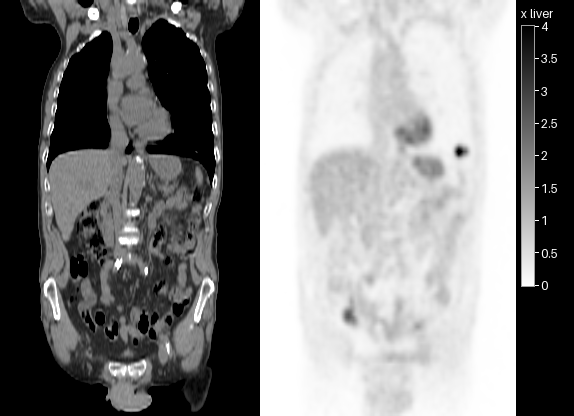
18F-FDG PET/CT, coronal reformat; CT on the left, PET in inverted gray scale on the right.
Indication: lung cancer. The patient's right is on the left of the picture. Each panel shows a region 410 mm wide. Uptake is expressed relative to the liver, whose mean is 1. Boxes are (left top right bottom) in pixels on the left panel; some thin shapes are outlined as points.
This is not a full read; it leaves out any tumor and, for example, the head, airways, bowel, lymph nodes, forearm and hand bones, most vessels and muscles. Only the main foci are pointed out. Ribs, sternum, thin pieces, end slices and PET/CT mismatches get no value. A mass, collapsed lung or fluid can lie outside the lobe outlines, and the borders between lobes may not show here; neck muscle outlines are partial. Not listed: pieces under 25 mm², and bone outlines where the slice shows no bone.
The plane lies in the middle of the trunk.
| Structure | Location | Uptake |
|---|---|---|
| left adrenal gland | (149 175 155 190) | - |
| liver | (49 150 110 240) and (122 156 126 165) | here 1.0 times the whole liver's mean |
| left lower lobe | outline 207,119 210,122 210,130 212,131 212,152 215,160 212,180 208,169 200,162 202,156 207,156 210,152 208,147 203,146 202,143 197,143 193,147 193,155 196,156 196,159 194,159 193,155 177,155 176,152 149,152 147,149 147,147 160,147 161,144 166,144 167,141 170,141 172,134 175,131 179,131 180,128 185,128 186,125 191,125 192,122 206,122 | mean uptake 0.2 times the liver's |
| right lower lobe | (47 119 109 168) and (126 147 131 152) | mean uptake 0.2 times the liver's |
| right middle lobe | (52 91 106 137) | mean uptake 0.2 times the liver's |
| left upper lobe | (142 19 210 130) | mean uptake 0.2 times the liver's |
| right upper lobe | (59 31 112 96) | mean uptake 0.2 times the liver's |
| pancreas | (160 181 177 196) | - |
| spleen | (196 169 202 184) | - |
| stomach | (150 156 180 180) | mean uptake 1.6 times the liver's |
| right thyroid lobe | (120 6 127 27) | - |
| myocardium | (138 109 171 140) | mean uptake 1.8 times the liver's |
| left atrium | (122 97 152 127) | mean uptake 0.9 times the liver's |
| right atrium | (108 103 122 130) | mean uptake 0.8 times the liver's |
| left ventricle | (145 116 153 127) | - |
| aorta | (129 156 145 199) and (119 53 144 77) | mean uptake 0.8 times the liver's |
| left external iliac or femoral artery | (163 335 171 356) | - |
| left iliac artery | (138 260 146 274) | - |
| right iliac artery | (114 260 121 271) | - |
| left external iliac or femoral vein | (158 341 166 365) | - |
| right common iliac vein | (115 250 119 259) | - |
| inferior vena cava | (109 128 128 227) | mean uptake 0.8 times the liver's |
| pulmonary artery | (125 75 144 90) | mean uptake 0.8 times the liver's |
| left gluteus minimus | (203 307 208 315) | - |
| right gluteus minimus | (49 307 50 315) | - |
| left iliopsoas | (174 300 196 356) | mean uptake 0.4 times the liver's |
| right iliopsoas | (58 313 77 349) | mean uptake 0.4 times the liver's |
| left ilium | (194 278 213 321) | mean uptake 0.2 times the liver's |
| left pubic bone near the pubic tubercle | (128 363 145 374) | mean uptake 0.6 times the liver's |
| right ilium | (44 278 59 318) | mean uptake 0.2 times the liver's |
| right pubic bone near the pubic tubercle | (109 363 125 374) | mean uptake 0.6 times the liver's |
| left clavicle | (172 3 179 12) | - |
| right clavicle | (88 9 97 18) | - |
| vertebrae (parts of three levels) | (128 0 135 2) and (132 213 135 215) and (124 225 135 230) and (123 238 135 243) | - |
| right ribs | (89 31 99 40) and (77 44 83 52) and (64 59 68 68) and (58 75 62 80) and (54 88 58 96) and (51 103 55 115) and (48 125 53 133) and (43 147 47 162) and (45 178 48 190) and (45 203 50 209) | - |
| left ribs | (169 19 178 27) and (187 34 196 40) and (200 50 205 55) and (206 66 210 74) and (208 84 212 90) and (211 100 215 112) and (212 122 217 133) and (214 147 218 162) and (213 175 216 187) and (205 203 210 212) | - |
Focal uptake in the left lung field, in or next to the left lower lobe, at (194 144 207 155): peak over 4 x liver, where the scale ends.
There is increased uptake outside the named organs at (85 310 92 321) (peak uptake 2.6 times the liver's mean).